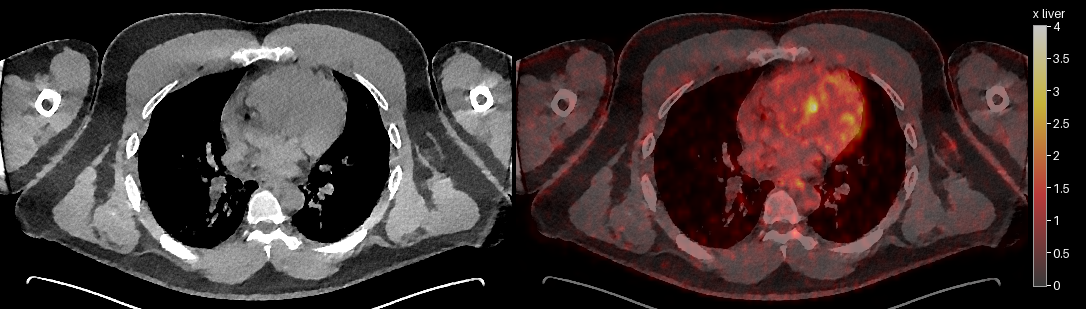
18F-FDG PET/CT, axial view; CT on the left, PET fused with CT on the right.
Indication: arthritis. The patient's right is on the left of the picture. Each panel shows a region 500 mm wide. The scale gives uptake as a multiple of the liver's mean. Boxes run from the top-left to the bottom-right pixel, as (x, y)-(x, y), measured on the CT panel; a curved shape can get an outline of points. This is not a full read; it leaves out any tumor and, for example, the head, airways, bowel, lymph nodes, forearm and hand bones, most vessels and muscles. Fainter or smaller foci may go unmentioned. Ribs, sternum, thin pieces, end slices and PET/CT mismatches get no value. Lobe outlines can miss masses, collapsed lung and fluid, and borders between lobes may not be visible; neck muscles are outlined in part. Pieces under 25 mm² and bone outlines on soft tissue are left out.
Chest.
[{"structure": "left lower lobe", "location": "(293, 189)-(375, 242)", "uptake": "mean uptake 0.4 times the liver's"}, {"structure": "right lower lobe", "location": "(146, 180)-(257, 248)", "uptake": "mean uptake 0.4 times the liver's"}, {"structure": "right middle lobe", "location": "(138, 67)-(244, 195)", "uptake": "mean uptake 0.2 times the liver's"}, {"structure": "left upper lobe", "location": "(310, 74)-(389, 202)", "uptake": "mean uptake 0.3 times the liver's"}, {"structure": "myocardium", "location": "(283, 81)-(347, 154)", "uptake": "mean uptake 1.8 times the liver's"}, {"structure": "left atrium", "location": "(254, 140)-(302, 174)", "uptake": "mean uptake 0.8 times the liver's"}, {"structure": "right atrium", "location": "(221, 106)-(243, 142)", "uptake": "mean uptake 1.0 times the liver's"}, {"structure": "left ventricle", "location": "(284, 94)-(334, 143)", "uptake": "mean uptake 1.2 times the liver's"}, {"structure": "right ventricle", "location": "(246, 66)-(316, 116)", "uptake": "mean uptake 1.1 times the liver's"}, {"structure": "aorta", "location": "(281, 186)-(304, 210) and (245, 127)-(266, 144)", "uptake": "mean uptake 0.9 times the liver's"}, {"structure": "left deep back muscles", "location": "(272, 241)-(313, 271)", "uptake": "mean uptake 0.3 times the liver's"}, {"structure": "right deep back muscles", "location": "(214, 241)-(263, 274)", "uptake": "mean uptake 0.3 times the liver's"}, {"structure": "left humerus", "location": "(471, 85)-(493, 110)", "uptake": "mean uptake 0.4 times the liver's"}, {"structure": "right humerus", "location": "(34, 88)-(60, 116)", "uptake": "mean uptake 0.3 times the liver's"}, {"structure": "sternum", "location": "(241, 47)-(280, 63)"}, {"structure": "vertebrae (parts of two levels)", "location": "(247, 191)-(283, 224) and outline (276, 231) (283, 232) (287, 240) (295, 240) (297, 244) (292, 247) (281, 238) (273, 238) (269, 242) (249, 238) (252, 232) (260, 232) (264, 236) (268, 236) and (265, 248)-(269, 256)", "uptake": "mean uptake 0.8 times the liver's"}, {"structure": "right ribs", "location": "(143, 81)-(176, 117) and (126, 134)-(137, 157) and (126, 175)-(139, 211) and (161, 235)-(194, 259)"}, {"structure": "left ribs", "location": "(357, 75)-(387, 110) and (389, 124)-(400, 148) and (389, 168)-(400, 199) and outline (361, 231) (365, 231) (364, 236) (348, 250) (315, 250) (340, 243)"}]